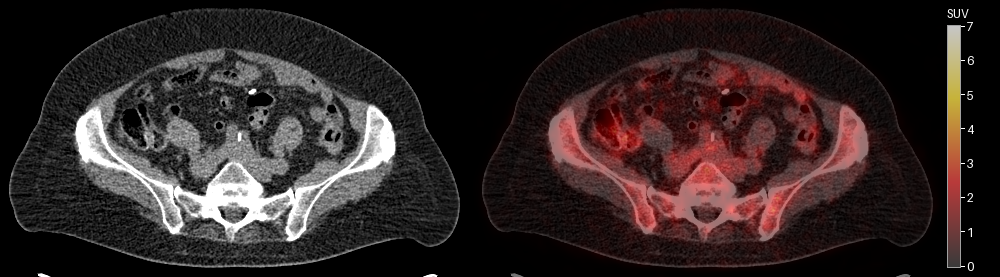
18F-FDG PET/CT, axial view; left: CT; right: fused PET/CT.
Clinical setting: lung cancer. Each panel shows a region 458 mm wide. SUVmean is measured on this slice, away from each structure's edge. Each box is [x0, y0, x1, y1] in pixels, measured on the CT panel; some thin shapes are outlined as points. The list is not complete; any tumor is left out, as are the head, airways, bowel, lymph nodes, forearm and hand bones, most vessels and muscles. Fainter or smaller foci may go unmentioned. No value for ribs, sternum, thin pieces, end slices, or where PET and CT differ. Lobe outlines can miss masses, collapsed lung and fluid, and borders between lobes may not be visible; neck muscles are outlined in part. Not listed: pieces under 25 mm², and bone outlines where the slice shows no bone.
Pelvis.
Left iliac artery at [260, 158, 289, 174] and [239, 131, 249, 147]. The right iliac artery is at outline 230,124 235,124 236,130 239,132 238,139 222,154 214,153 207,156 202,154 215,151 225,142 226,129. The left iliac vein is at [250, 157, 272, 180], SUVmean about 1.5. The left common iliac vein is at [225, 143, 243, 160]. Right iliac vein, [190, 154, 222, 176], SUVmean about 1.6. Left deep back muscles, [240, 225, 278, 245], SUVmean about 0.5. The right deep back muscles are at [190, 221, 224, 240], SUVmean about 0.8. The right gluteus maximus is at [142, 212, 159, 225]. The left gluteus medius is at [311, 164, 387, 220], SUVmean about 0.6. The right gluteus medius is at outline 88,166 101,166 132,177 152,195 159,213 148,210 124,194 100,187 86,176, SUVmean about 0.5. The left iliacus is at outline 359,138 361,147 358,154 347,165 315,182 299,182 300,175 317,161 346,157 356,147, SUVmean about 0.7. Left psoas, [273, 120, 301, 151], SUVmean about 0.9. Right psoas [166, 120, 198, 153]: SUVmean about 0.7. Right iliacus outline 114,144 145,158 167,172 169,177 145,173 123,159 114,150: SUVmean about 1.1. Left ilium outline 370,104 379,109 390,123 395,146 393,153 376,167 334,180 313,201 301,234 295,239 286,239 286,221 296,199 296,189 321,183 356,159 365,139: SUVmean about 1.8. Right ilium outline 96,104 99,104 102,130 110,148 148,177 172,184 173,202 178,206 182,220 178,233 171,233 166,227 159,201 141,180 127,171 105,167 90,159 83,160 76,137 77,121: SUVmean about 1.7. The sacrum is at [174, 184, 293, 237], SUVmean about 1.4. The vertebra is at [210, 163, 259, 189], SUVmean about 2.3.